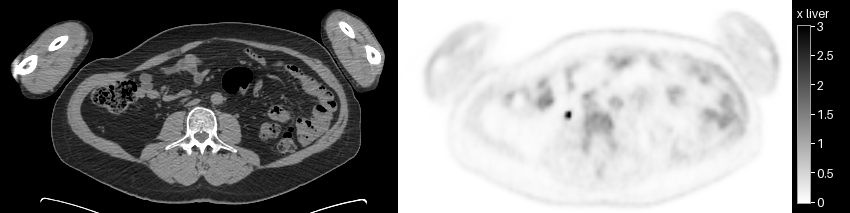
PET/CT with FDG, transverse slice; CT on the left, PET in inverted gray scale on the right.
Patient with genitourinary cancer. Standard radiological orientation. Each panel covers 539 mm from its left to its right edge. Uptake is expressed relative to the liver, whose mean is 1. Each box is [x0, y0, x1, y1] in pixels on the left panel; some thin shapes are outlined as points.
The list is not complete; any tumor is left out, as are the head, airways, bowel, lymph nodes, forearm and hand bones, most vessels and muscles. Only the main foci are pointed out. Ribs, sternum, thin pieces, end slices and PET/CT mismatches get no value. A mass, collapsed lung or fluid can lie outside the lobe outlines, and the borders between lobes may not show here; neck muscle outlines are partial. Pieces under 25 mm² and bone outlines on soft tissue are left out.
Abdominal level.
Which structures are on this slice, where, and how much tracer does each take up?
Aorta [210, 93, 222, 104]: mean uptake 0.7 times the liver's. Inferior vena cava at [189, 99, 198, 104]. Left deep back muscles, [207, 152, 247, 182], mean uptake 0.2 times the liver's. The right deep back muscles are at [152, 149, 199, 182], mean uptake 0.2 times the liver's. Left psoas, [218, 113, 240, 143], mean uptake 0.2 times the liver's. Right psoas, [162, 112, 183, 140], mean uptake 0.3 times the liver's. The vertebra is at outline 196,108 207,109 213,113 218,139 235,149 235,152 220,147 216,153 213,153 213,148 209,144 204,146 202,151 199,145 193,144 189,154 179,145 166,148 186,135 188,115, mean uptake 1.0 times the liver's.